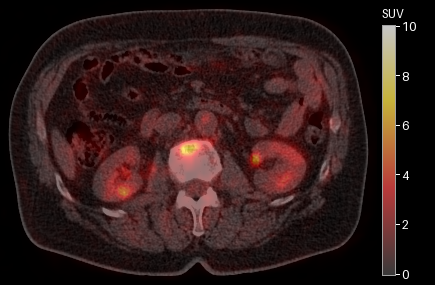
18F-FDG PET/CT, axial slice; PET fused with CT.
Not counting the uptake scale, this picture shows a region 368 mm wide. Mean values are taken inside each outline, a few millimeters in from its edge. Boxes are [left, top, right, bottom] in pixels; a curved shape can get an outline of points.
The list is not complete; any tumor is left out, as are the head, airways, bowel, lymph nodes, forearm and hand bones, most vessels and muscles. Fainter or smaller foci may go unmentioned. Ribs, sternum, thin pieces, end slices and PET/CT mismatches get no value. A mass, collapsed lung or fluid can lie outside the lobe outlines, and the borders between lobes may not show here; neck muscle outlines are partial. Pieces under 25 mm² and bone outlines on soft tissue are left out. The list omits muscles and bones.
Abdomen.
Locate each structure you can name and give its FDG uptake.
| Structure | Location | Uptake |
|---|---|---|
| left kidney | [252, 140, 305, 193] | SUVmean about 2.5 |
| right kidney | [92, 146, 142, 201] | SUVmean about 2.2 |
| liver | [52, 129, 74, 178] | - |
| aorta | [195, 111, 217, 133] | SUVmean about 1.9 |
| inferior vena cava | [156, 112, 180, 133] | SUVmean about 1.1 |
On PET there is increased uptake at [251, 154, 259, 164], in or next to the left kidney (peak SUV 6.0 in this picture). Increased uptake in or close to the right kidney lies at [118, 186, 129, 196]; peak SUV 5.6 in this picture.
A focus of increased uptake lies in the spine, at [179, 142, 199, 156]; peak SUV 7.4 in this picture.